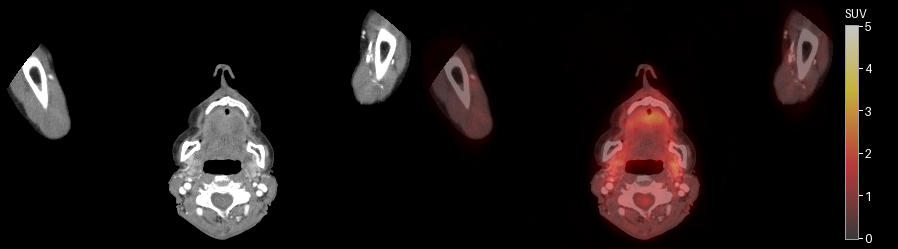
18F-FDG PET/CT, transverse slice; CT on the left, PET fused with CT on the right.
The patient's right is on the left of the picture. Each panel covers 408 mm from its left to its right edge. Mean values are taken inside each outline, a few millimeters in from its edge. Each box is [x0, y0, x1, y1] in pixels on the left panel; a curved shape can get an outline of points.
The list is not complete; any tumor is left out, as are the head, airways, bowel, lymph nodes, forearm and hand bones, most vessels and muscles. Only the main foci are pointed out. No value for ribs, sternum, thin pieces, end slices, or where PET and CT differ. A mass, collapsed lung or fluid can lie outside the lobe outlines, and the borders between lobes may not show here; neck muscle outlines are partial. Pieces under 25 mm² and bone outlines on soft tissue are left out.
Level of the middle cervical spine.
| Structure | Location | Uptake |
|---|---|---|
| left humerus | [375, 28, 395, 77] | SUVmean about 0.3 |
| right humerus | [23, 57, 46, 105] | SUVmean about 0.3 |
| cervical vertebrae (parts of two levels) | [215, 175, 227, 180] and outline 231,181 239,183 236,188 244,189 248,199 232,206 226,213 234,202 234,194 231,191 212,191 211,205 224,212 224,216 210,206 197,202 197,197 202,193 200,191 208,190 205,184 224,187 | - |